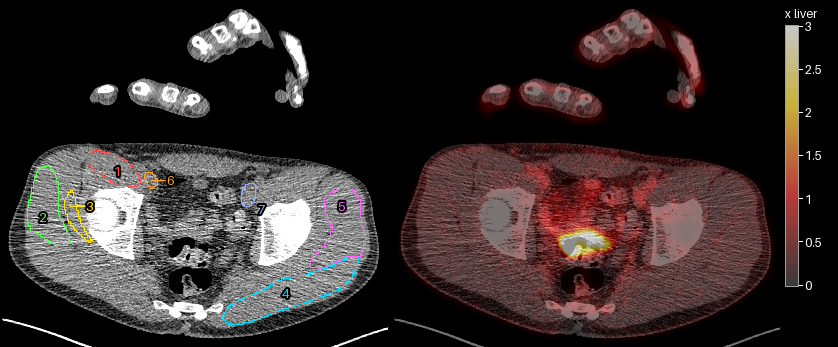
PET/CT with FDG, axial view; CT on the left, PET fused with CT on the right.
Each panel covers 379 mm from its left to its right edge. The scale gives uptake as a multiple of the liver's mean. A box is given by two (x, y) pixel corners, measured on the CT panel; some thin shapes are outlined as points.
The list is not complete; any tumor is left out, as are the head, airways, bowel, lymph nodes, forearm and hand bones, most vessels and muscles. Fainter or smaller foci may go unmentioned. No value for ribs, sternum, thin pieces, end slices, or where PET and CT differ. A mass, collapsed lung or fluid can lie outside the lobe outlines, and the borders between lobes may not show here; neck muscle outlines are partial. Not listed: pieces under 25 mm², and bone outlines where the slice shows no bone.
The slice passes through the pelvis.
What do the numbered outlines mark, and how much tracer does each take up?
1: right iliopsoas, mean uptake 0.3 times the liver's
2: right gluteus medius, mean uptake 0.3 times the liver's
3: right gluteus minimus, mean uptake 0.2 times the liver's
4: left gluteus maximus, mean uptake 0.2 times the liver's
5: left gluteus medius, mean uptake 0.3 times the liver's
6: right external iliac or femoral vein
7: left external iliac vein, mean uptake 0.8 times the liver's
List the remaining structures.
Left external iliac or femoral artery: (255, 175)-(264, 186)
Right external iliac or femoral artery: (134, 163)-(146, 174)
Right gluteus maximus: outline (30, 232) (54, 246) (98, 258) (132, 278) (149, 298) (153, 313) (149, 317) (128, 313) (95, 294) (40, 270) (28, 251); mean uptake 0.2 times the liver's
Left gluteus minimus: outline (322, 198) (328, 231) (314, 253) (298, 259) (305, 241) (312, 233); mean uptake 0.3 times the liver's
Left iliopsoas: (259, 167)-(317, 200); mean uptake 0.3 times the liver's
Left ilium and acetabulum: (259, 198)-(311, 265); mean uptake 0.3 times the liver's
Right ilium and acetabulum: (88, 187)-(141, 259); mean uptake 0.2 times the liver's
Sacrum: (154, 301)-(222, 319); mean uptake 0.5 times the liver's
Right femur: (85, 200)-(119, 229); mean uptake 0.1 times the liver's
There is also increased uptake at (167, 230)-(216, 256) (peak over 3 x liver, where the scale ends).